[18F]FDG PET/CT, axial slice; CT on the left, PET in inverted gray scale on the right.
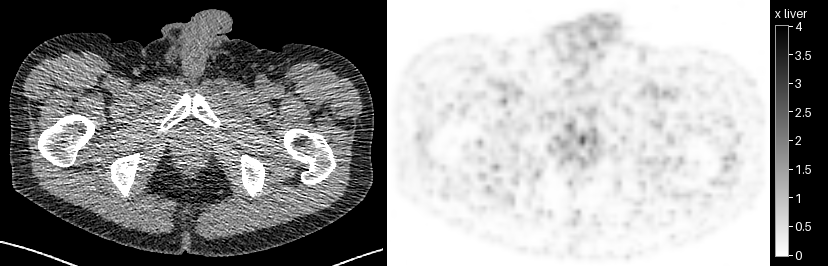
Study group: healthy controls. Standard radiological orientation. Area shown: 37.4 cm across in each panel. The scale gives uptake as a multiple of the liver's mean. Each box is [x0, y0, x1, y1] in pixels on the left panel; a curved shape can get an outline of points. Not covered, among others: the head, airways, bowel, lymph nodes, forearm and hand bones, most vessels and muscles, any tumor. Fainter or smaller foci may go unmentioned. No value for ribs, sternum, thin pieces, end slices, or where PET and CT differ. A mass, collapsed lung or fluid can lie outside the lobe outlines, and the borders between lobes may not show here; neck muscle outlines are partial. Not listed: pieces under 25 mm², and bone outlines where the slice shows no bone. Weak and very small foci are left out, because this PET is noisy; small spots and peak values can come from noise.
Pelvis.
[{"structure": "left gluteus maximus", "location": "[199, 181, 341, 237]", "uptake": "mean uptake 0.2 times the liver's"}, {"structure": "right gluteus maximus", "location": "[36, 166, 169, 232]", "uptake": "mean uptake 0.3 times the liver's"}, {"structure": "left iliopsoas", "location": "[281, 95, 309, 122]", "uptake": "mean uptake 0.2 times the liver's"}, {"structure": "right iliopsoas", "location": "[81, 95, 103, 114]", "uptake": "mean uptake 0.3 times the liver's"}, {"structure": "left ischium", "location": "[241, 153, 264, 195]", "uptake": "mean uptake 0.4 times the liver's"}, {"structure": "left pubic bone", "location": "[193, 92, 220, 129]", "uptake": "mean uptake 0.7 times the liver's"}, {"structure": "right ischium", "location": "[110, 153, 140, 195]", "uptake": "mean uptake 0.4 times the liver's"}, {"structure": "right pubic bone", "location": "[159, 93, 190, 131]", "uptake": "mean uptake 0.4 times the liver's"}, {"structure": "left femur", "location": "[283, 128, 335, 184]", "uptake": "mean uptake 0.1 times the liver's"}, {"structure": "right femur", "location": "[38, 114, 94, 167]", "uptake": "mean uptake 0.1 times the liver's"}]